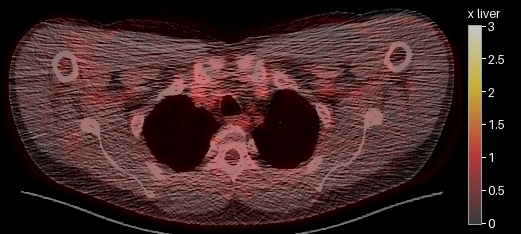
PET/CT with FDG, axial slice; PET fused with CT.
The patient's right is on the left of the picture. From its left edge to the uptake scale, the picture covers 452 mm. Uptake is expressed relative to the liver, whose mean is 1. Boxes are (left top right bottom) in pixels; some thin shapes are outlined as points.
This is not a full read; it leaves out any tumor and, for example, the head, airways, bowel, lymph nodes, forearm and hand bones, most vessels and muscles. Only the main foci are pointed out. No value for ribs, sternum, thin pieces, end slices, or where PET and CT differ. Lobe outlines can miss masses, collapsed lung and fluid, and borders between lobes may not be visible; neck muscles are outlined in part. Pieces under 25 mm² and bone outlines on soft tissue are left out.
The slice passes through the thoracic inlet.
Structures:
- Left upper lobe: (254 93 317 167); mean uptake 0.2 times the liver's
- Right upper lobe: (145 97 216 169); mean uptake 0.2 times the liver's
- Left deep back muscles: (237 171 267 198); mean uptake 0.4 times the liver's
- Right deep back muscles: (199 169 229 198); mean uptake 0.4 times the liver's
- Left clavicle: (246 59 268 82); mean uptake 0.4 times the liver's
- Right clavicle: (192 62 213 84); mean uptake 0.6 times the liver's
- Left humerus: (384 41 411 72); mean uptake 0.3 times the liver's
- Right humerus: (52 51 77 82); mean uptake 0.4 times the liver's
- Left scapula: outline 372,105 379,109 381,122 365,131 361,148 351,162 337,167 325,179 321,189 316,189 333,167 348,161 357,151 363,137 364,115; mean uptake 0.4 times the liver's
- Right scapula: outline 86,116 97,121 103,149 123,171 117,169 106,158 98,138 82,130 81,122 and (133 177 153 196)
- Sternum: (236 55 254 72) and (206 58 224 73)
- Vertebrae (parts of two levels): (216 125 244 139) and (204 143 258 179)
- Right ribs: (157 80 184 101) and (133 115 142 136) and (207 142 216 155) and (148 163 163 178)
- Left ribs: (274 72 298 90) and (316 105 329 127) and (249 141 254 150) and (308 156 321 171)